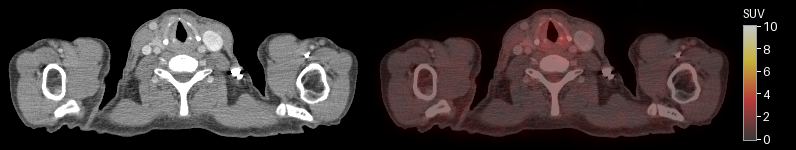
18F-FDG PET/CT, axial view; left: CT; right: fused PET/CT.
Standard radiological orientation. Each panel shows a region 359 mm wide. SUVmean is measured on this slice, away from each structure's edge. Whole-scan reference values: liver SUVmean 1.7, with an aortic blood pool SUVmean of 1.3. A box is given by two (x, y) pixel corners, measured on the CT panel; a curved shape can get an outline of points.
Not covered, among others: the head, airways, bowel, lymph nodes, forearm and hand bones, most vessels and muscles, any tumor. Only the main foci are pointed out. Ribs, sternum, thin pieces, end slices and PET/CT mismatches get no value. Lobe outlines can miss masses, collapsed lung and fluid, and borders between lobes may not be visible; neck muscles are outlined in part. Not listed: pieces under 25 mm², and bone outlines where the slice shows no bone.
Level of the lower cervical spine.
On this slice:
- Right thyroid lobe: (152, 37)-(161, 47)
- Left deep back muscles (part): (191, 90)-(212, 110); SUVmean 0.6
- Right deep back muscles (part): (151, 90)-(175, 110); SUVmean 0.6
- Left clavicle: (277, 104)-(285, 113)
- Left humerus: (296, 63)-(328, 103); SUVmean 0.6
- Right humerus: (42, 63)-(65, 100); SUVmean 0.9
- Left scapula: (285, 103)-(311, 120)
- Right scapula: (55, 100)-(78, 116)
- Cervical vertebrae (parts of two levels): (170, 54)-(195, 69) and (188, 62)-(196, 70) and outline (156, 68) (167, 71) (179, 84) (189, 82) (197, 71) (208, 68) (212, 70) (187, 90) (187, 113) (182, 115) (179, 90) (167, 78) (157, 75) (154, 72)